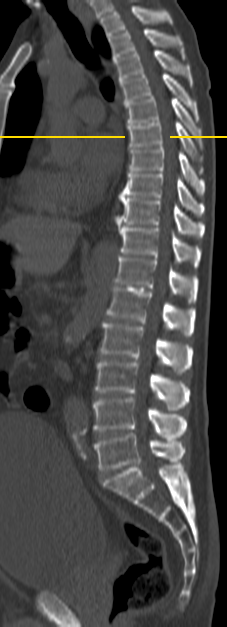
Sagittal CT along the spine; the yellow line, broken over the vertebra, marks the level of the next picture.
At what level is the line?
The line runs through the body of T7.
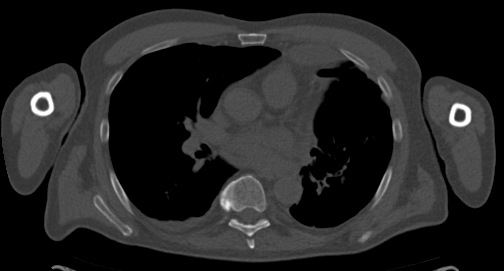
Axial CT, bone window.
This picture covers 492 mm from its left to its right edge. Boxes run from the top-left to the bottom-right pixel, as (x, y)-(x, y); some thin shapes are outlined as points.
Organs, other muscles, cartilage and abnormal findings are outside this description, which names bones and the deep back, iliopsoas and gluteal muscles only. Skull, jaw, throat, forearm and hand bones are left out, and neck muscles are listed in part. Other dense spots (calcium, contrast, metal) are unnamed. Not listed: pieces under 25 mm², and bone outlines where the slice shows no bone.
[{"structure": "part of T6", "location": "(248, 239)-(253, 247)"}, {"structure": "T7 vertebra", "location": "(229, 176)-(265, 212) and (229, 219)-(270, 235)"}, {"structure": "left 4th rib", "location": "(341, 50)-(368, 69)"}, {"structure": "left 5th rib", "location": "(378, 77)-(391, 99)"}, {"structure": "left 6th rib", "location": "(392, 120)-(402, 141)"}, {"structure": "left 7th rib", "location": "(371, 170)-(391, 209)"}, {"structure": "right 4th rib", "location": "(141, 40)-(173, 53)"}, {"structure": "right 5th rib", "location": "(106, 73)-(122, 93)"}, {"structure": "right 6th rib", "location": "(100, 120)-(108, 141)"}, {"structure": "right 7th rib", "location": "(111, 173)-(133, 213)"}, {"structure": "right 8th rib", "location": "(221, 208)-(229, 220)"}, {"structure": "sternum", "location": "(237, 33)-(266, 44)"}, {"structure": "left humerus", "location": "(449, 102)-(471, 127)"}, {"structure": "right humerus", "location": "(30, 91)-(54, 116)"}, {"structure": "left scapula", "location": "(360, 232)-(370, 240)"}, {"structure": "right scapula", "location": "outline (96, 195) (122, 223) (131, 229) (129, 234) (124, 234) (96, 207) (93, 200)"}, {"structure": "left deep back muscles", "location": "(257, 230)-(300, 249)"}, {"structure": "right deep back muscles", "location": "(203, 230)-(245, 249)"}]